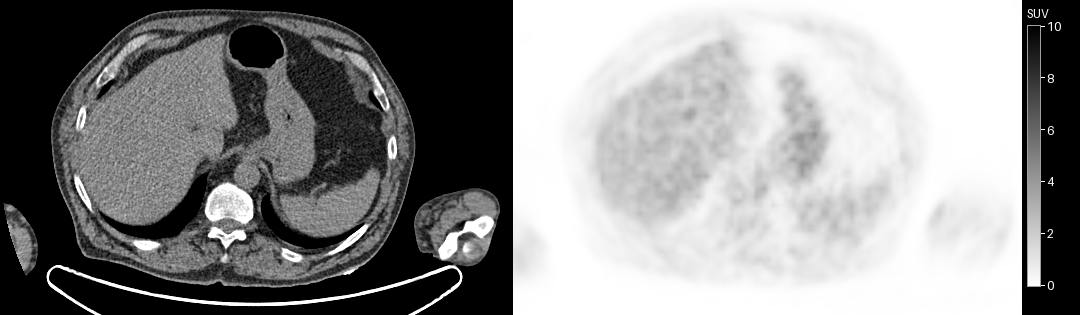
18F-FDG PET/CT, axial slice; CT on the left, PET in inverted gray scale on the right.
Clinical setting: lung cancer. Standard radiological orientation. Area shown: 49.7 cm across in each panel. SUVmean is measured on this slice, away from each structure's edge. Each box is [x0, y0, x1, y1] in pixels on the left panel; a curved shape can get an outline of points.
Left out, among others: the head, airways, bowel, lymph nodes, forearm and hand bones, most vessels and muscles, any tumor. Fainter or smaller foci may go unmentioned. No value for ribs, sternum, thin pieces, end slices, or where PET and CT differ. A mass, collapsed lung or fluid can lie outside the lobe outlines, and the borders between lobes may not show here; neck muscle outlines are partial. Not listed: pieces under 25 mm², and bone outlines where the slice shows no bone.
Lower chest and upper abdomen.
| Structure | Location | Uptake |
|---|---|---|
| liver | [80, 35, 237, 223] | SUVmean about 2.2 |
| left lower lobe | outline 266,197 271,212 280,224 279,230 297,238 306,238 308,246 297,245 278,236 263,216 261,203 | - |
| right lower lobe | outline 200,180 205,185 199,206 182,228 170,236 144,237 149,226 160,223 182,207 and [109, 220, 133, 234] | SUVmean about 0.6, well below the liver |
| left upper lobe | [371, 93, 377, 103] | - |
| spleen | [280, 170, 379, 237] | SUVmean about 1.9, similar to the liver |
| stomach | [224, 24, 314, 183] | SUVmean about 1.9; within 1 cm of its outline or inside it: peak SUV 4.5 in this picture |
| aorta | [234, 161, 259, 188] | SUVmean about 1.9, similar to the liver |
| inferior vena cava | [195, 146, 208, 157] | - |
| left deep back muscles | [231, 243, 290, 276] | SUVmean about 1.0 |
| right deep back muscles | [152, 238, 219, 268] | SUVmean about 0.8 |
| left humerus | outline 481,216 492,220 490,229 481,237 471,233 461,235 456,250 445,258 441,257 439,250 447,236 | SUVmean about 0.5 |
| vertebra | [206, 184, 253, 222] and [209, 229, 245, 248] | SUVmean about 1.2 |
| right ribs | [97, 67, 106, 82] and [77, 106, 85, 126] and [75, 175, 91, 209] and [134, 240, 157, 248] | - |
| left ribs | [374, 89, 388, 109] and [389, 135, 396, 157] and [329, 224, 368, 253] and [283, 249, 302, 260] | - |